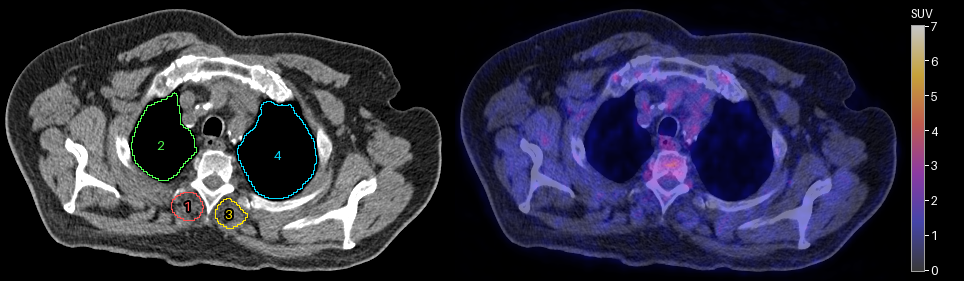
18F-FDG PET/CT, axial slice; CT on the left, PET fused with CT on the right.
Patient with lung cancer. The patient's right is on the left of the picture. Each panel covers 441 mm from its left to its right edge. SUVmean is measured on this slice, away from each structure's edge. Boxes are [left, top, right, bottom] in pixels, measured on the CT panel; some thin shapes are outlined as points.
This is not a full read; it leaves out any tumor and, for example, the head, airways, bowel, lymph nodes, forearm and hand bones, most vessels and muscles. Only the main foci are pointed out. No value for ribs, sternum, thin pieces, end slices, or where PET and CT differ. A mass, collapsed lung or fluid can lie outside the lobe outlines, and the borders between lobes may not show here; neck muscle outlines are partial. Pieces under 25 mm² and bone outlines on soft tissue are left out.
Level of the thoracic inlet.
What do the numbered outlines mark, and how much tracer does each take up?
1: right deep back muscles, SUVmean 1.3
2: right upper lobe, SUVmean 0.6
3: left deep back muscles, SUVmean 1.1
4: left upper lobe, SUVmean 0.6
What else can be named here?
Left scapula: outline 372,177 376,180 375,189 357,203 350,232 353,246 343,246 343,225 334,218 299,229 283,229 296,220 307,216 316,218 316,215 319,217 342,207 353,188; SUVmean 1.1
Right scapula: outline 68,139 86,149 87,171 115,189 112,192 93,185 82,187 71,212 64,206 74,192 77,160 65,146; SUVmean 1.0
Sternum: [199, 56, 253, 83]
Vertebrae (parts of two levels): [191, 152, 233, 212] and [238, 198, 248, 206]; SUVmean 2.5
Right ribs: outline 181,58 187,60 171,73 175,78 170,83 167,95 149,95 153,87 155,90 159,89 158,78 162,69 166,70 and [117, 138, 130, 166]
Left ribs: [274, 76, 291, 101] and [317, 128, 331, 163] and outline 314,193 316,194 308,200 279,211 252,204 255,196 269,202 285,202 296,201